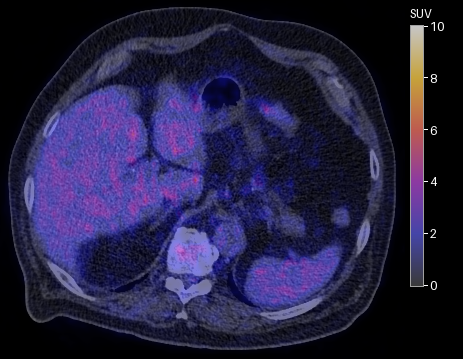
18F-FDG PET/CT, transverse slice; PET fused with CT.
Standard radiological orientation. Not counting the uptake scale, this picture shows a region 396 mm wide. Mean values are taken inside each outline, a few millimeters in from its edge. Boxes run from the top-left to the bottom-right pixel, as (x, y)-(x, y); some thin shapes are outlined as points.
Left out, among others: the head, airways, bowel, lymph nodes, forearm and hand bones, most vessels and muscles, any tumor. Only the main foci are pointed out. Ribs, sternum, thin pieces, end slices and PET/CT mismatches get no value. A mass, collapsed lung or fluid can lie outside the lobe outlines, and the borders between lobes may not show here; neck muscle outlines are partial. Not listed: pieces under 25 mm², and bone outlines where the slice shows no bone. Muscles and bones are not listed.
Abdomen.
Anatomy and uptake:
- Right adrenal: (150, 203)-(178, 228)
- Liver: (35, 72)-(208, 273); mean SUV 2.5
- Lower lobe of the left lung: (229, 278)-(243, 299)
- Lower lobe of the right lung: (118, 283)-(132, 290)
- Pancreas: (279, 208)-(303, 234)
- Spleen: (244, 245)-(341, 305); mean SUV 2.5
- Stomach with its contents: (196, 75)-(266, 160); mean SUV 1.0
- Aorta: (213, 223)-(244, 256); mean SUV 1.8
- IVC: (165, 186)-(189, 200); mean SUV 2.6
- Portal or splenic vein: (139, 157)-(158, 174) and (265, 208)-(280, 225) and (285, 246)-(295, 257)